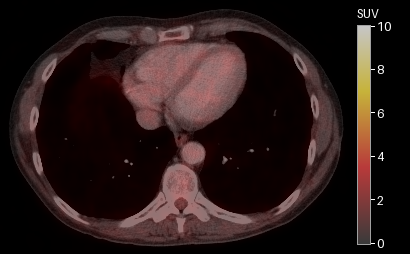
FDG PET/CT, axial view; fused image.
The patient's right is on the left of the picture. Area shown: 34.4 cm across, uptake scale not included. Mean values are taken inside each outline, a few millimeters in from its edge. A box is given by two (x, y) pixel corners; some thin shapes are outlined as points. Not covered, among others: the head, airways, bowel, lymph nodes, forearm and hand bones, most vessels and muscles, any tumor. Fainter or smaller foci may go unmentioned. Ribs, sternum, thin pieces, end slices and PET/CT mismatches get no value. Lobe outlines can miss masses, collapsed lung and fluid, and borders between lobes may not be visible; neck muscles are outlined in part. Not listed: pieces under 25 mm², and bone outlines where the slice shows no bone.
The slice passes through the chest.
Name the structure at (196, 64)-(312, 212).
Left lower lobe, SUVmean 0.3.
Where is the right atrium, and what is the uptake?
At (122, 70)-(166, 123); SUVmean 1.4.
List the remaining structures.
Left ribs: (294, 55)-(306, 75) and (311, 96)-(318, 118) and (308, 141)-(313, 164) and (276, 190)-(298, 214) and outline (198, 193) (220, 209) (250, 220) (228, 220) (210, 213) (198, 202)
Aorta: (180, 142)-(204, 163); SUVmean 1.4
Inferior vena cava: (136, 112)-(159, 129)
Sternum: (158, 27)-(188, 40)
Left atrium: (177, 107)-(190, 118)
Right lower lobe: (37, 53)-(175, 218); SUVmean 0.4
Right ventricle: (136, 41)-(219, 94); SUVmean 1.2
Vertebrae (parts of two levels): (154, 164)-(209, 221) and (177, 218)-(184, 231); SUVmean 1.4
Right middle lobe: (73, 41)-(126, 58)
Left deep back muscles: (185, 218)-(233, 235); SUVmean 0.8
Left ventricle: (177, 50)-(241, 117); SUVmean 1.3
Right ribs: (42, 59)-(55, 81) and (30, 107)-(38, 131) and (33, 153)-(42, 174) and outline (161, 192) (164, 200) (150, 216) (129, 226) (122, 225) (125, 219) (146, 208) and (54, 196)-(89, 223)
Left upper lobe: (228, 32)-(293, 95); SUVmean 0.2
Myocardium: outline (225, 42) (241, 45) (247, 53) (250, 72) (246, 88) (224, 117) (212, 123) (196, 123) (191, 118) (218, 109) (233, 94) (242, 75) (239, 53) (235, 49) (217, 52) (196, 80) (182, 92) (176, 106) (171, 101) (171, 90) (196, 59); SUVmean 1.0
Right deep back muscles: (136, 218)-(176, 235); SUVmean 0.9